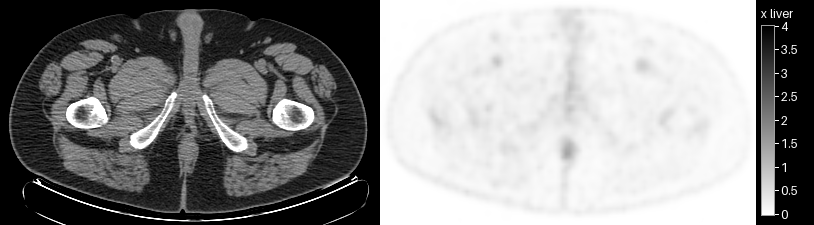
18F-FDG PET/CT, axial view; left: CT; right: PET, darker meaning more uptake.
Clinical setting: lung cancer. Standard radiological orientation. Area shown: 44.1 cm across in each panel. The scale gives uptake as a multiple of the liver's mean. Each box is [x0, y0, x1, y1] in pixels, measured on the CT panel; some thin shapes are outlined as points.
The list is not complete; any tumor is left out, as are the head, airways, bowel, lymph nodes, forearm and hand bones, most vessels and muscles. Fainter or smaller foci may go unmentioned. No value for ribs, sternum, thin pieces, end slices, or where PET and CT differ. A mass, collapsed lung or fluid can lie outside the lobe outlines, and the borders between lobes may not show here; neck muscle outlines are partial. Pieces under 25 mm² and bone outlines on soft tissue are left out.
Pelvic level.
| Structure | Location | Uptake |
|---|---|---|
| left gluteus maximus | [226, 145, 315, 194] | mean uptake 0.2 times the liver's |
| right gluteus maximus | [58, 139, 147, 189] | mean uptake 0.2 times the liver's |
| left iliopsoas | [274, 81, 286, 100] | - |
| right iliopsoas | [94, 82, 103, 97] | - |
| left inferior pubic (ischiopubic) ramus and ischium | outline 203,95 211,101 218,118 246,140 243,150 234,151 222,140 204,106 | mean uptake 0.3 times the liver's |
| right inferior pubic (ischiopubic) ramus and ischium | outline 172,93 175,93 174,104 153,139 142,148 133,147 130,143 131,136 160,114 | mean uptake 0.3 times the liver's |
| left femur | [272, 99, 314, 130] | mean uptake 0.3 times the liver's |
| right femur | [66, 97, 106, 128] | mean uptake 0.3 times the liver's |